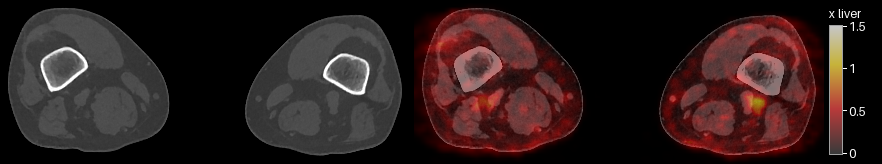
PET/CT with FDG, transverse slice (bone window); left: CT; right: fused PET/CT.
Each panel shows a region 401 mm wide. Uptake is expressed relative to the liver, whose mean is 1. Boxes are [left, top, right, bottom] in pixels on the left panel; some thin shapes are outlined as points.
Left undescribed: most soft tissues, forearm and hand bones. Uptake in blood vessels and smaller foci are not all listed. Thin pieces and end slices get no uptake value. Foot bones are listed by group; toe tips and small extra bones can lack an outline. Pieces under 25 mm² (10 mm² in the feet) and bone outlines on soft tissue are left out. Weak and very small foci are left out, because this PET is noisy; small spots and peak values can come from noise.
Thigh level.
| Structure | Location | Uptake |
|---|---|---|
| left femur | [323, 51, 371, 93] | about 0.1 x liver |
| right femur | [40, 45, 88, 90] | about 0.2 x liver |